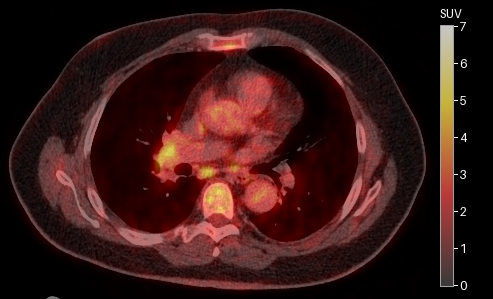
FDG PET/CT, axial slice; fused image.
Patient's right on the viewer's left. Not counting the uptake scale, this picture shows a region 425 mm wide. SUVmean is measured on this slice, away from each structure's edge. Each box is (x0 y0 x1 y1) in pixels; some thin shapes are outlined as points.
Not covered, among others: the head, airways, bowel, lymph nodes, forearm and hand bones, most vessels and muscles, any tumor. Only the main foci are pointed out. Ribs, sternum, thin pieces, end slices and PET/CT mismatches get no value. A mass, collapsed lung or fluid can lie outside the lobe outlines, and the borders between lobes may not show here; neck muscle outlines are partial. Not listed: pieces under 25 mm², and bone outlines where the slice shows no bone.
Thoracic level.
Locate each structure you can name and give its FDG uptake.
| Structure | Location | Uptake |
|---|---|---|
| lower lobe of the left lung | (250 169 355 241) | mean SUV 1.0 |
| lower lobe of the right lung | (91 152 204 231) | mean SUV 0.8 |
| middle lobe of the right lung | (91 75 198 164) | mean SUV 0.7 |
| upper lobe of the left lung | (250 46 356 173) | mean SUV 0.4 |
| upper lobe of the right lung | (134 52 223 99) | mean SUV 0.5 |
| heart muscle | (274 102 298 125) | - |
| right atrium | (200 94 206 102) | - |
| aorta | (202 100 246 131) and (244 180 276 213) | mean SUV 2.8 |
| pulmonary trunk | (228 71 273 110) | mean SUV 2.0 |
| pulmonary artery | (170 143 221 162) and (287 177 292 184) | mean SUV 2.3 |
| left paraspinal muscles | (222 237 258 262) | mean SUV 1.0 |
| right paraspinal muscles | (177 236 210 259) | mean SUV 1.2 |
| left scapula | (356 183 379 214) | - |
| right scapula | outline 58,171 62,171 71,180 79,205 90,218 98,223 97,226 81,213 73,190 58,179 | - |
| sternum | (209 34 246 49) | - |
| vertebrae (parts of two levels) | (204 183 232 218) and (182 220 238 241) and (213 246 218 255) | mean SUV 3.4 |
| right ribs | outline 103,103 101,116 93,132 90,150 85,156 83,149 85,148 88,131 97,109 and (88 191 107 218) and (174 228 183 236) and (120 229 162 244) | - |
| left ribs | (315 57 343 85) and (356 122 364 153) and (339 179 361 221) | - |
There is a focus of increased uptake in the chest, right of the midline, next to the pulmonary artery and the middle lobe of the right lung (SUV up to 5.3 here), at (159 147 173 163). There is a focus of increased uptake in the chest, near the midline (SUV up to 4.7 here), at (204 169 211 175).